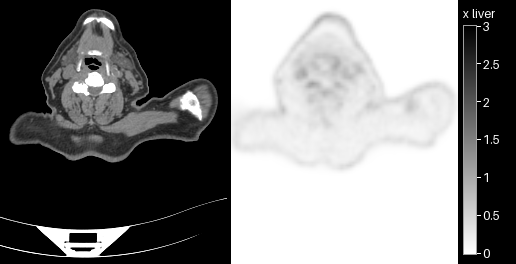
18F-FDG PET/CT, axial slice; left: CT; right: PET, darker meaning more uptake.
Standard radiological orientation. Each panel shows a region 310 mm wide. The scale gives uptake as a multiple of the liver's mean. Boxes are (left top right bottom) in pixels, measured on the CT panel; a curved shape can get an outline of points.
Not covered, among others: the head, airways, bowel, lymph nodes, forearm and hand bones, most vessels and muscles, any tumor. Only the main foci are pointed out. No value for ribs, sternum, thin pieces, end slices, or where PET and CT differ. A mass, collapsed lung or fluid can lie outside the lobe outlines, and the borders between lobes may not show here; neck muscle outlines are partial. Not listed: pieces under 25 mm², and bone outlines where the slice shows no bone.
Level of the middle cervical spine.
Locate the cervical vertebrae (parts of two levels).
At (88 72 101 85) and (99 80 102 85) and (73 82 77 91) and (103 83 114 89) and (80 84 86 89) and (75 87 87 94) and (104 89 114 92).
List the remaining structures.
Left scapula: (181 91 201 119); about 0.2 x liver